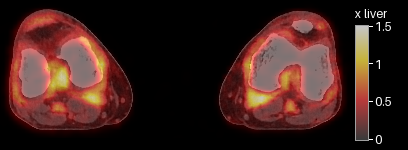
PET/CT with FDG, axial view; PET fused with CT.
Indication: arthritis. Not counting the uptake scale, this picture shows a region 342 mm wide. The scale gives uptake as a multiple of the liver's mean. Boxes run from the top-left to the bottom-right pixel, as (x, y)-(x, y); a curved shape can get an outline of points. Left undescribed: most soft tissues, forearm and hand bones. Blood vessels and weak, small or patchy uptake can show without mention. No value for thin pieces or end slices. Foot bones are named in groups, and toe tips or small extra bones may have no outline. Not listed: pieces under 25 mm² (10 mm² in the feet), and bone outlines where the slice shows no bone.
Knee region.
| Structure | Location | Uptake |
|---|---|---|
| left femur | (249, 34)-(332, 99) | about 0.1 x liver |
| right femur | (58, 37)-(102, 86) and (18, 47)-(50, 96) | about 0.1 x liver away from the foci |
| left kneecap | (293, 20)-(312, 31) | - |
There is a focus of increased uptake in the left knee region, next to the left femur (peak above the display maximum of 1.5 x liver), at (248, 89)-(272, 106). There is a focus of increased uptake in the right knee region, next to the right femur (up to 1.4 x liver), at (47, 64)-(68, 93). A focus of increased uptake lies at the edge of the right femur, at (97, 55)-(104, 85); up to 1.2 x liver. There is a focus of increased uptake in the left knee region, next to the left femur (up to 1.1 x liver), at (245, 59)-(250, 73). A focus of increased uptake lies in the left knee region, next to the left femur, at (282, 73)-(289, 88); up to 1.0 x liver. There is a focus of increased uptake at the edge of the right femur (up to 0.9 x liver), at (82, 39)-(95, 52). Blood vessels and other physiologic uptake can look like this, as can disease.